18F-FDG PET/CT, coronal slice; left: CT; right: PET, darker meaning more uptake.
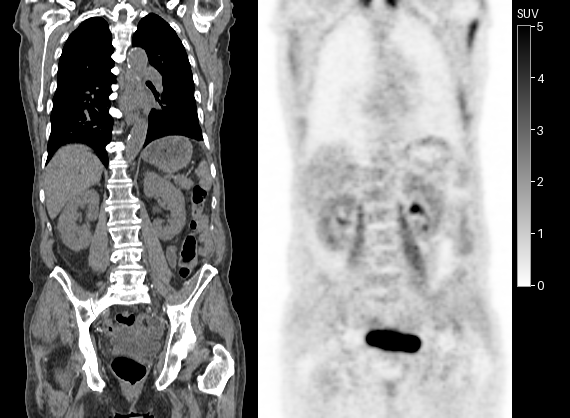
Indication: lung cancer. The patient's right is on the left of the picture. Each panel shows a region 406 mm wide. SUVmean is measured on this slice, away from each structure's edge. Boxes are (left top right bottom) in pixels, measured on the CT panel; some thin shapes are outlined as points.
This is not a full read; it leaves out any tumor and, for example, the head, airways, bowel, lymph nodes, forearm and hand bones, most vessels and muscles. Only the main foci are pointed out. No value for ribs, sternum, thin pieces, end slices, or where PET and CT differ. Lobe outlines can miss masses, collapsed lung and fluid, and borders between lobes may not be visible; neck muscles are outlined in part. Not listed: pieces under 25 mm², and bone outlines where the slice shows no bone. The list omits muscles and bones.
The plane lies in the back part of the trunk.
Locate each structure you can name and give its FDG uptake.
Right adrenal: (95 180 100 185). Bladder (107 328 163 353): peak above the display maximum of SUV 5. Left kidney, (144 172 184 239), mean SUV 1.9. The right kidney is at (57 189 98 250), mean SUV 1.9. The liver is at (44 144 102 218), mean SUV 1.4. Lower lobe of the left lung (143 82 202 147): mean SUV 0.5. The lower lobe of the right lung is at (46 67 114 164), mean SUV 0.4. The upper lobe of the left lung is at (132 13 193 91), mean SUV 0.4. Upper lobe of the right lung (56 17 113 93): mean SUV 0.3. Pancreas (176 178 192 188): mean SUV 1.0. Spleen (195 159 210 190): mean SUV 1.4. Stomach with its contents (156 137 192 171): mean SUV 1.1. Aorta, (125 118 147 160) and (128 49 147 81), mean SUV 1.1. Pulmonary artery, (146 67 161 89), mean SUV 1.1.
Increased uptake in or close to the left kidney lies at (152 204 162 211); peak above the display maximum of SUV 5.
A focus of increased uptake lies at the edge of the left paraspinal muscles, at (127 0 139 6); peak above the display maximum of SUV 5. There is a focus of increased uptake at the level of the chest, 15 cm left of the midline, next to the left scapula (SUV up to 4.5 here), at (209 21 219 46). There is a focus of increased uptake in the right paraspinal muscles (SUV up to 4.4 here), at (101 0 113 6).